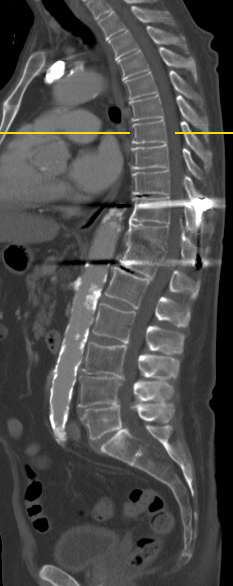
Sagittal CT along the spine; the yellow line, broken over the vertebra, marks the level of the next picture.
The line runs through the body of T7.
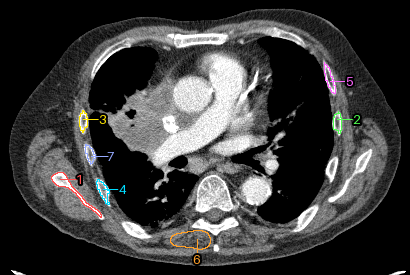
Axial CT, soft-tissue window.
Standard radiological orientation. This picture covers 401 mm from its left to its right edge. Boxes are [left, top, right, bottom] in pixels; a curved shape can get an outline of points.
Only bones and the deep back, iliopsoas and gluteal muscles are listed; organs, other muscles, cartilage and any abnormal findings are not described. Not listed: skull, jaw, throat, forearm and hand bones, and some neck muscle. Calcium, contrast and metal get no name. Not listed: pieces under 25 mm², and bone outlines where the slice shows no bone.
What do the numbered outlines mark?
1: right scapula
2: left 5th rib
3: right 4th rib
4: right 6th rib
5: left 4th rib
6: right deep back muscles
7: right 5th rib
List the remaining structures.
T7 vertebra: [196, 174, 232, 212] and [193, 219, 238, 233]
Left 3rd rib: [284, 33, 303, 44]
Left 6th rib: [327, 157, 337, 181]
Left 7th rib: [293, 205, 317, 230]
Right 3rd rib: [91, 44, 123, 76]
Right 7th rib: [122, 222, 150, 237]
Sternum: [176, 33, 225, 46]
Left scapula: outline 369,150 371,154 364,169 353,176 340,196 330,200 342,189 352,175 357,159
Left deep back muscles: [221, 229, 261, 247]